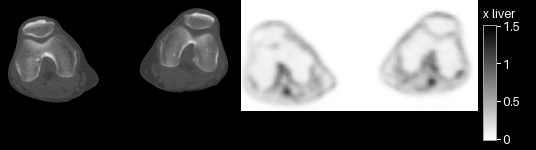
PET/CT with FDG, axial slice (bone window); CT on the left, PET in inverted gray scale on the right.
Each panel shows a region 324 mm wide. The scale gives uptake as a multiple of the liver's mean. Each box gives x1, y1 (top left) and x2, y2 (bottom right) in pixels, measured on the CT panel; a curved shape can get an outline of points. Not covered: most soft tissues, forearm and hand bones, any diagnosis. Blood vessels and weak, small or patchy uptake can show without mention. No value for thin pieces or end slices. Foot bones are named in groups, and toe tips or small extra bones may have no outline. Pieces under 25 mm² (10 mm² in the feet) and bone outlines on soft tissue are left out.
Knee region.
[{"structure": "left femur", "location": "x1=160 y1=26 x2=219 y2=72", "uptake": "about 0.1 x liver"}, {"structure": "right femur", "location": "x1=15 y1=35 x2=76 y2=81", "uptake": "about 0.2 x liver outside the focus"}, {"structure": "left kneecap", "location": "x1=184 y1=12 x2=214 y2=29", "uptake": "about 0.2 x liver"}, {"structure": "right kneecap", "location": "x1=22 y1=19 x2=53 y2=37", "uptake": "about 0.2 x liver"}]
A focus of increased uptake lies at the edge of the right femur, at x1=39 y1=65 x2=43 y2=72; up to 0.9 x liver. A focus of increased uptake lies in the left knee region, next to the left femur, at x1=189 y1=65 x2=195 y2=69; up to 0.9 x liver. A blood vessel, other physiologic uptake, inflammation or a lesion can look like this.